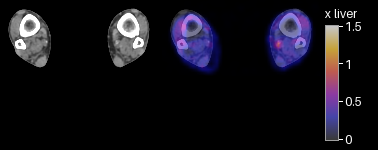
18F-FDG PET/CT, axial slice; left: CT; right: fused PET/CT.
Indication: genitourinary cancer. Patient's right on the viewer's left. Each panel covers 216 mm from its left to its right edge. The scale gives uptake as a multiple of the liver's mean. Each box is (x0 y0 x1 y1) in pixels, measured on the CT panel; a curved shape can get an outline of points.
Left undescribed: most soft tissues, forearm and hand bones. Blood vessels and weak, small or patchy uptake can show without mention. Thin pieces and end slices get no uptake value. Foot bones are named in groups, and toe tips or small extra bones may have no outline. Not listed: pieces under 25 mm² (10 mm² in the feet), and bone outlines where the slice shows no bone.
The slice passes through the lower legs.
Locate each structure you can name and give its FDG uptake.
Left fibula at (133 37 143 48). Right fibula: (15 39 25 49). The left tibia is at (117 13 138 37), about 0.1 x liver. Right tibia (19 14 39 37): about 0.2 x liver.